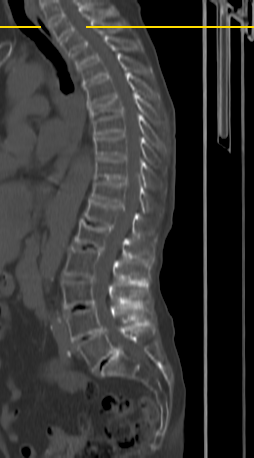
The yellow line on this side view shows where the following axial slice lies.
The slice is at T2.
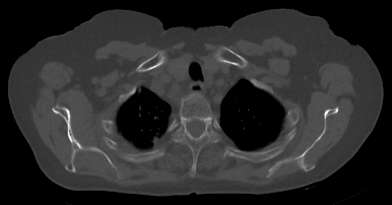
Transverse CT slice, bone window.
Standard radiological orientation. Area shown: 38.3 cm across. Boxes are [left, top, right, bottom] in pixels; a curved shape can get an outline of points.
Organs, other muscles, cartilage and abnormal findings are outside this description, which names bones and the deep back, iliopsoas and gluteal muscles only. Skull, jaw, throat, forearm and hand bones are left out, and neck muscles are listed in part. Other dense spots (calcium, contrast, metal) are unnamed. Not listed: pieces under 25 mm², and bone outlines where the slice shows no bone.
T2 vertebra at [179, 95, 211, 120]. Part of T3: outline 181,122 194,138 201,135 206,122 221,137 219,141 207,142 200,148 193,175 190,174 193,164 190,147 183,141 169,141. Left clavicle: [216, 48, 248, 67]. Right clavicle: [136, 53, 164, 72]. Left scapula: outline 336,107 338,111 326,119 324,133 305,155 305,162 312,167 310,169 305,170 292,161 282,163 268,174 269,169 278,161 302,153 321,133 325,110. Right scapula: outline 56,104 70,111 72,129 80,142 100,148 115,167 100,152 79,150 73,158 74,170 66,168 70,163 71,147 67,125 52,109. Left deep back muscles at [199, 146, 225, 171]. Right deep back muscles at [161, 144, 189, 172]. Right ribs at [119, 89, 134, 102] and [103, 121, 113, 133] and [169, 121, 177, 129] and [106, 139, 116, 148] and [126, 152, 160, 161]. The left ribs are at [251, 80, 271, 92] and [287, 111, 297, 125] and [213, 119, 219, 128] and [285, 130, 294, 141] and [227, 149, 280, 161].